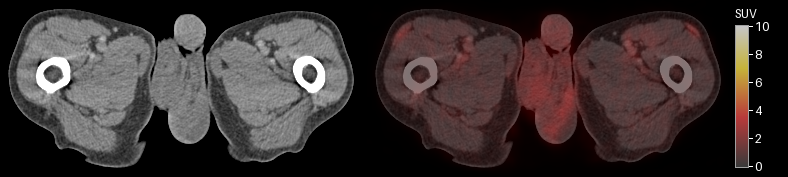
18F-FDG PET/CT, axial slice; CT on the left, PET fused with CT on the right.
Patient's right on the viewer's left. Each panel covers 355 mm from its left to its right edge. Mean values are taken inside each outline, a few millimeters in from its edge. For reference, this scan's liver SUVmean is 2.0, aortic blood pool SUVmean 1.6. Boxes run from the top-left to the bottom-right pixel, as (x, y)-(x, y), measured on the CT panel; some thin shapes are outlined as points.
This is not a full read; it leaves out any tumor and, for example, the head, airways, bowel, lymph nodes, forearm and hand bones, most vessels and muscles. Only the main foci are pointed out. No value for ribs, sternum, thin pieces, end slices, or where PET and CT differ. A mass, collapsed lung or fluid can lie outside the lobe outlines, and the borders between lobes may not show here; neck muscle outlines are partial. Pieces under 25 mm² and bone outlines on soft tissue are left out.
Level of the upper thighs, below the pelvic bones.
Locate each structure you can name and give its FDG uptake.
Anatomy and uptake:
- Left gluteus maximus: (257, 102)-(310, 143); SUVmean 0.7
- Right gluteus maximus: (55, 102)-(114, 148); SUVmean 0.6
- Left femur: (293, 56)-(325, 93); SUVmean 0.6
- Right femur: (36, 57)-(69, 92); SUVmean 0.6